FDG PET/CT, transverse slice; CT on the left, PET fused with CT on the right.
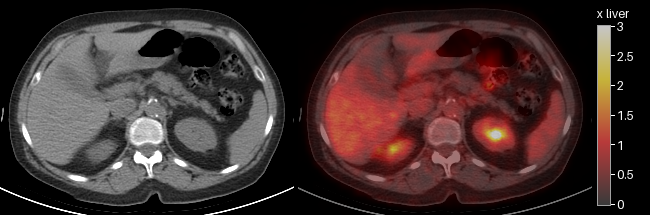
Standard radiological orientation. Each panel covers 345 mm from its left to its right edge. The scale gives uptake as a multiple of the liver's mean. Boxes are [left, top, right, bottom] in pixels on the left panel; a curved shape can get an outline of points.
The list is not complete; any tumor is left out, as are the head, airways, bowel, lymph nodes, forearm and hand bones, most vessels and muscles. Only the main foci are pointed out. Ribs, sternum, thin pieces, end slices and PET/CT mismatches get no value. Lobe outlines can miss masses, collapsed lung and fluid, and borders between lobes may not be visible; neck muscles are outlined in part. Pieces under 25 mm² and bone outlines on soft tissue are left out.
The slice passes through the abdomen.
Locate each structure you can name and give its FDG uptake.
The left adrenal gland is at [168, 98, 185, 106]. Right adrenal gland: [106, 117, 121, 123]. The gallbladder is at [61, 69, 94, 94]. Left kidney, [174, 117, 217, 151], mean uptake 1.5 times the liver's. Right kidney: [88, 140, 114, 161]. Liver, [27, 34, 114, 164] and [95, 28, 158, 74], mean uptake on this slice 1.0 times the whole liver's mean. The pancreas is at outline 156,71 176,76 189,93 208,102 222,119 216,119 201,107 182,100 165,85 148,82. Spleen, [228, 90, 267, 162], mean uptake 0.7 times the liver's. The stomach is at [128, 29, 186, 69], mean uptake 0.3 times the liver's. The aorta is at [145, 101, 163, 116], mean uptake 0.7 times the liver's. Inferior vena cava, [110, 98, 135, 116], mean uptake 0.8 times the liver's. Portal and splenic vein: [106, 85, 127, 96] and [157, 85, 170, 93]. The left deep back muscles are at [154, 161, 211, 188], mean uptake 0.3 times the liver's. Right deep back muscles [93, 164, 144, 191]: mean uptake 0.3 times the liver's. Vertebrae (parts of two levels) at [131, 118, 161, 143] and [134, 140, 143, 143] and [155, 151, 161, 159] and [134, 152, 139, 160] and [136, 155, 159, 177]. The right ribs are at [32, 74, 39, 83] and [22, 124, 30, 144] and [112, 162, 122, 168] and [68, 175, 86, 180]. Left ribs: [255, 68, 264, 80] and [265, 116, 272, 134] and [173, 159, 186, 166] and [222, 165, 237, 173].
On PET there is increased uptake at [189, 129, 205, 140], in or next to the left kidney (peak above 3 times the liver's mean, the top of the scale).